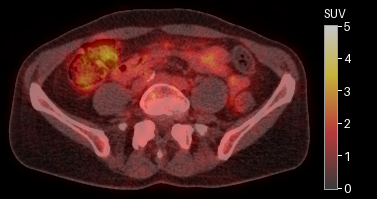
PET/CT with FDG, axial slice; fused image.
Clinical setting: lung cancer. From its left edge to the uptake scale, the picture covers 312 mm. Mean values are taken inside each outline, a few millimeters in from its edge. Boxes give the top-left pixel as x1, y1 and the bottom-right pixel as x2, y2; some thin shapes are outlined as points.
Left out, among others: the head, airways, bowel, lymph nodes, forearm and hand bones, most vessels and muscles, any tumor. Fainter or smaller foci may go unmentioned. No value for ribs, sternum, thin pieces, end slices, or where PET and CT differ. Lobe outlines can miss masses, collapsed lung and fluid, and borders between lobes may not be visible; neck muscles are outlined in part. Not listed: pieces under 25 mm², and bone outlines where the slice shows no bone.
Lower abdomen, at the iliac crests.
| Structure | Location | Uptake |
|---|---|---|
| left iliac artery | x1=176 y1=78 x2=189 y2=89 | - |
| right common iliac artery | x1=144 y1=70 x2=153 y2=80 | - |
| left iliac vein | x1=153 y1=73 x2=180 y2=87 | - |
| right common iliac vein | x1=131 y1=79 x2=146 y2=92 | - |
| left deep back muscles | x1=167 y1=147 x2=213 y2=175 | SUVmean about 0.7 |
| right deep back muscles | x1=110 y1=138 x2=157 y2=175 | SUVmean about 0.6 |
| left gluteus medius | outline 278,107 283,110 277,123 255,143 238,149 239,141 248,131 | SUVmean about 0.6 |
| right gluteus medius | outline 45,115 52,116 80,133 87,139 89,146 82,146 59,132 45,120 | - |
| left psoas | x1=191 y1=78 x2=224 y2=114 | SUVmean about 0.6 |
| left iliacus | x1=233 y1=119 x2=243 y2=124 | - |
| right psoas | x1=93 y1=82 x2=129 y2=114 | SUVmean about 0.7 |
| right iliacus | x1=76 y1=118 x2=92 y2=124 | - |
| left ilium | outline 285,71 294,79 290,100 279,104 248,129 235,142 229,157 221,160 218,150 225,133 240,127 270,100 | SUVmean about 1.1 |
| right ilium | outline 31,82 40,85 47,98 68,118 103,131 109,154 106,157 96,154 84,135 44,110 36,109 31,104 | SUVmean about 1.1 |
| sacrum | x1=134 y1=122 x2=149 y2=127 | - |
| vertebra | x1=139 y1=84 x2=189 y2=114 and x1=139 y1=128 x2=152 y2=146 and x1=173 y1=130 x2=181 y2=143 | SUVmean about 1.8 |